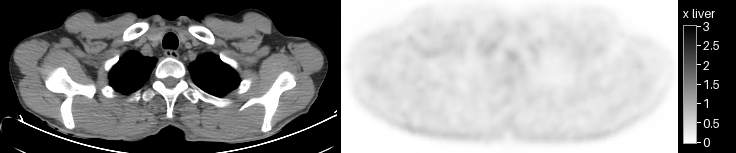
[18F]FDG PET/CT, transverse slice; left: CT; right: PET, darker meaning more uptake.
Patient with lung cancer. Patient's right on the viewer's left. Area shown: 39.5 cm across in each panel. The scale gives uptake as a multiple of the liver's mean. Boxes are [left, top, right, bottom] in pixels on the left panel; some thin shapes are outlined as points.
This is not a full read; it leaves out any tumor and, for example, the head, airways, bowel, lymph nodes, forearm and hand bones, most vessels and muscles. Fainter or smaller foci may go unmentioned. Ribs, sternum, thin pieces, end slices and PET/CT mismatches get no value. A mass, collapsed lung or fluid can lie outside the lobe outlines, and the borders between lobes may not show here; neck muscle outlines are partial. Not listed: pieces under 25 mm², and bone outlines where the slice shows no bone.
Level of the thoracic inlet.
The upper lobe of the left lung is at [190, 54, 239, 96], about 0.2 x liver. Upper lobe of the right lung, [109, 51, 156, 92], about 0.3 x liver. Left lobe of the thyroid at [177, 31, 185, 42]. Right lobe of the thyroid: [150, 29, 166, 41]. The left paraspinal muscles are at [175, 98, 197, 118], about 0.3 x liver. The right paraspinal muscles are at [143, 95, 165, 116], about 0.4 x liver. Left clavicle at [189, 26, 213, 42]. The right clavicle is at [124, 22, 147, 39], about 0.3 x liver. Left scapula, outline 284,72 293,76 295,84 278,97 270,119 270,128 264,131 262,126 265,109 261,104 252,103 239,109 249,100 267,93, about 0.3 x liver. The right scapula is at outline 57,68 63,68 74,82 95,87 91,97 79,94 73,98 72,127 66,126 61,111 65,96 46,86 48,74, about 0.4 x liver. The vertebrae (parts of two levels) are at [156, 59, 184, 77] and [176, 81, 197, 102] and [154, 82, 163, 86] and outline 153,86 168,90 183,88 174,100 170,117 167,116 165,98 and [143, 90, 153, 100], about 0.5 x liver. The right ribs are at [105, 57, 117, 70] and [103, 87, 113, 96]. The left ribs are at [221, 55, 236, 67] and [238, 80, 249, 92] and [195, 90, 226, 106].